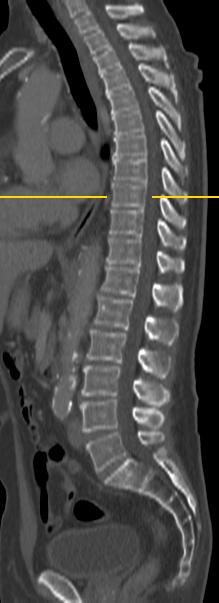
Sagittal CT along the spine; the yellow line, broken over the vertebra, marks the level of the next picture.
The line crosses the T9 vertebral body.
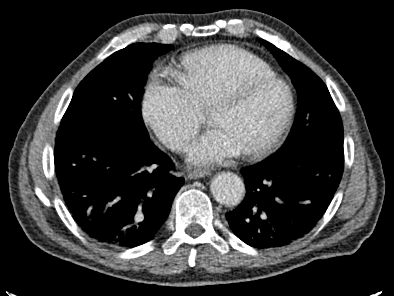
Transverse CT slice, soft-tissue window.
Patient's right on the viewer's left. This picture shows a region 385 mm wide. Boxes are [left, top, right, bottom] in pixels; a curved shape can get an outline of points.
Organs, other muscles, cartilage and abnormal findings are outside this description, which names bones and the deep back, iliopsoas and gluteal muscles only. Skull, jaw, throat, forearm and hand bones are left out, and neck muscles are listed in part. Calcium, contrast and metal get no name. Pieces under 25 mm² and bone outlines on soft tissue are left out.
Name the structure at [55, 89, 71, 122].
Right 6th rib.
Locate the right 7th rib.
At [44, 147, 52, 177].
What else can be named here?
Right 5th rib: [98, 42, 115, 57]
Left deep back muscles: [198, 246, 248, 268]
Left 9th rib: [227, 234, 256, 254] and [215, 220, 226, 232]
Right 8th rib: outline 55,200 60,201 68,211 69,216 74,221 78,236 83,240 76,236 59,216
Left 5th rib: [285, 43, 292, 53]
Right 9th rib: [121, 241, 152, 257]
Left 8th rib: [315, 194, 342, 234]
Right deep back muscles: [144, 248, 188, 270]
Right scapula: [36, 189, 49, 205]
T9 vertebra: [162, 189, 228, 253]
Left 7th rib: [344, 138, 352, 166]
Left 6th rib: [327, 80, 345, 110]
Sternum: [192, 25, 216, 35]